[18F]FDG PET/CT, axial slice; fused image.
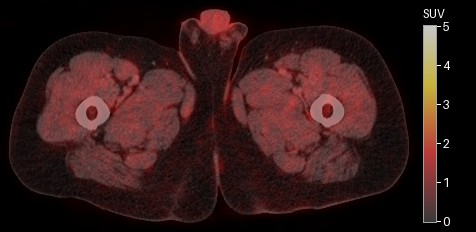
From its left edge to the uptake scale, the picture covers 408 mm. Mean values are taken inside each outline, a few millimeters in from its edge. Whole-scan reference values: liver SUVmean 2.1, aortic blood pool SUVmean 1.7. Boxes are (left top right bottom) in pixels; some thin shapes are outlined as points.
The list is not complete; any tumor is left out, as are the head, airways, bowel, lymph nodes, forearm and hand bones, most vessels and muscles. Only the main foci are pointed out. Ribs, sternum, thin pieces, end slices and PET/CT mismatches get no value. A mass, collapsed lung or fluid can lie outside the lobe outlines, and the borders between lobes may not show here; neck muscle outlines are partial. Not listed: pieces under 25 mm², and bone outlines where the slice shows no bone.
Upper thighs.
Anatomy and uptake:
Left gluteus maximus: (307 140 353 179); SUVmean about 0.5
Right gluteus maximus: (70 145 135 184); SUVmean about 0.6
Left femur: (310 94 343 126); SUVmean about 0.9
Right femur: (75 96 108 129); SUVmean about 0.8